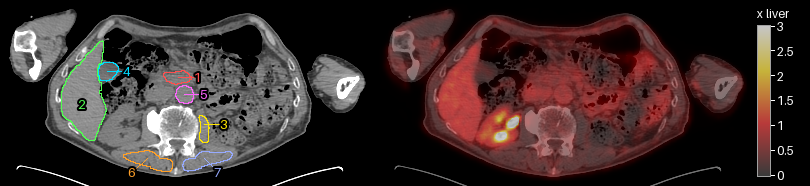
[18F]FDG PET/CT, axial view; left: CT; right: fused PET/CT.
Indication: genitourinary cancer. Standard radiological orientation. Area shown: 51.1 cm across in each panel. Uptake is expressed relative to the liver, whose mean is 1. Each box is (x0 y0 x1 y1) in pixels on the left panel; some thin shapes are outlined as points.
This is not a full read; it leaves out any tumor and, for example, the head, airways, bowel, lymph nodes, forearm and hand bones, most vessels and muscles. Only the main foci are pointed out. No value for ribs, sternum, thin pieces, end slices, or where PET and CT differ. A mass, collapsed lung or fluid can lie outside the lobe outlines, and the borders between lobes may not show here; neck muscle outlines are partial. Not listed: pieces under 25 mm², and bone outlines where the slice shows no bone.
Abdominal level.
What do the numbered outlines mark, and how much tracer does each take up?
1: pancreas, mean uptake 0.7 times the liver's
2: liver, here 1.0 times the whole liver's mean
3: left psoas, mean uptake 0.2 times the liver's
4: gallbladder, mean uptake 0.3 times the liver's
5: aorta, mean uptake 0.8 times the liver's
6: right deep back muscles, mean uptake 0.3 times the liver's
7: left deep back muscles, mean uptake 0.3 times the liver's
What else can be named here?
Right kidney: (98 107 140 146); mean uptake 1.4 times the liver's
Inferior vena cava: (153 86 173 101); mean uptake 0.8 times the liver's
Right psoas: (142 118 155 142); mean uptake 0.3 times the liver's
Left humerus: (336 76 358 98); mean uptake 0.2 times the liver's
Right humerus: (14 31 40 79); mean uptake 0.2 times the liver's
Vertebrae (parts of two levels): (149 107 196 157) and (165 149 174 154) and (180 149 188 154); mean uptake 0.5 times the liver's
Right ribs: (76 50 84 60) and (62 67 67 75) and (55 90 60 102) and (69 122 77 132)
Left ribs: (288 60 293 69) and (293 78 299 86) and (293 96 299 106) and (280 119 287 130)
On PET there is increased uptake at (116 131 129 141), (120 117 122 120) and (128 116 140 128), in or next to the right kidney (brightest of these: peak over 3 x liver, where the scale ends).